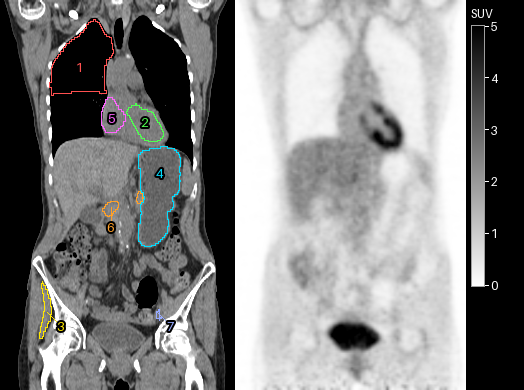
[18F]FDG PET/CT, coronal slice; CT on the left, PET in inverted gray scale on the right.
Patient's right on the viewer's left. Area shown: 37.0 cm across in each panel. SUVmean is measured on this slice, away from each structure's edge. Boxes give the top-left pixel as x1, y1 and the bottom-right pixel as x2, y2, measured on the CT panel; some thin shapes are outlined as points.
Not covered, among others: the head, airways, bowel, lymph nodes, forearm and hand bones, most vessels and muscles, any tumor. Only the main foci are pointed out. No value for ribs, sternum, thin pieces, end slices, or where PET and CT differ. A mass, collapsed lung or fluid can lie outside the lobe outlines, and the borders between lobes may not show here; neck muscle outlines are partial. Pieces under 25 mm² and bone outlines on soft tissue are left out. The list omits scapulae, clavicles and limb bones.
The plane lies in the middle of the trunk.
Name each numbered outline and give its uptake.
1: upper lobe of the right lung, mean SUV 0.3
2: left ventricle, mean SUV 2.9
3: right gluteus minimus, mean SUV 0.9
4: stomach with its contents, mean SUV 0.9
5: right atrium, mean SUV 1.9
6: pancreas, mean SUV 1.9
7: left iliac or femoral vein
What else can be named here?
Gallbladder: x1=79 y1=204 x2=94 y2=222; mean SUV 1.2
Liver: x1=53 y1=137 x2=141 y2=224; mean SUV 2.2
Lower lobe of the left lung: x1=166 y1=116 x2=192 y2=160; mean SUV 0.3
Lower lobe of the right lung: x1=51 y1=94 x2=101 y2=155; mean SUV 0.3
Middle lobe of the right lung: x1=67 y1=92 x2=106 y2=121; mean SUV 0.4
Upper lobe of the left lung: x1=129 y1=17 x2=189 y2=126; mean SUV 0.3
Spleen: x1=182 y1=159 x2=191 y2=192; mean SUV 1.2
Heart muscle: outline 141,103 150,105 159,112 167,127 167,140 164,143 146,145 136,140 131,134 127,125 126,114 137,134 144,141 157,142 164,136 162,126 154,112 147,108 142,108 140,106; SUV up to 5.0 here
Right ventricle: x1=117 y1=124 x2=135 y2=140; mean SUV 2.1
Aorta: x1=113 y1=58 x2=134 y2=106 and x1=118 y1=199 x2=130 y2=245; mean SUV 1.8
Left iliac or femoral artery: x1=157 y1=304 x2=160 y2=308
Right iliac or femoral artery: x1=83 y1=298 x2=87 y2=306 and x1=118 y1=246 x2=122 y2=252
Right iliac or femoral vein: x1=82 y1=306 x2=87 y2=316
Portal or splenic vein: x1=93 y1=187 x2=97 y2=190
Pulmonary artery: x1=126 y1=71 x2=141 y2=89; mean SUV 1.8
Left gluteus medius: x1=202 y1=279 x2=214 y2=335; mean SUV 0.9
Right gluteus medius: x1=28 y1=274 x2=41 y2=344; mean SUV 0.9
Left gluteus minimus: x1=190 y1=287 x2=203 y2=336; mean SUV 0.8
Left iliopsoas muscle: outline 197,274 200,275 195,286 182,300 182,303 170,316 162,318 160,314 162,292 173,298 184,291 and x1=179 y1=362 x2=186 y2=372; mean SUV 0.9
Right iliopsoas muscle: outline 48,274 60,289 69,294 76,294 83,287 79,314 76,316 73,314 63,303 54,290; mean SUV 0.8
Left pelvic bone: outline 208,261 212,262 214,271 204,277 193,294 185,319 186,329 172,329 164,336 160,336 156,348 155,334 158,326 177,312 177,309 197,284 205,262 and x1=133 y1=360 x2=140 y2=372; mean SUV 0.9
Right pelvic bone: outline 36,255 39,255 47,280 61,303 75,315 81,324 84,332 84,348 82,341 73,331 70,329 68,331 65,329 57,331 53,327 55,311 48,287 32,263 and x1=98 y1=360 x2=103 y2=370; mean SUV 0.9
Vertebra: x1=111 y1=0 x2=122 y2=3
Right ribs: x1=76 y1=24 x2=85 y2=35 and x1=58 y1=43 x2=64 y2=51 and x1=48 y1=62 x2=51 y2=68 and x1=46 y1=79 x2=48 y2=85 and x1=46 y1=96 x2=48 y2=104 and x1=46 y1=111 x2=50 y2=121 and x1=48 y1=127 x2=51 y2=140 and x1=49 y1=154 x2=51 y2=164 and x1=48 y1=174 x2=50 y2=183
Left ribs: x1=152 y1=22 x2=163 y2=31 and x1=174 y1=39 x2=180 y2=46 and x1=185 y1=56 x2=189 y2=63 and x1=188 y1=73 x2=191 y2=81 and x1=190 y1=92 x2=192 y2=102 and x1=191 y1=111 x2=193 y2=121 and x1=191 y1=129 x2=194 y2=141 and x1=193 y1=157 x2=196 y2=168 and x1=191 y1=184 x2=196 y2=198
Further areas of uptake in the abdomen or pelvis: x1=95 y1=324 x2=141 y2=348; peak above the display maximum of SUV 5.